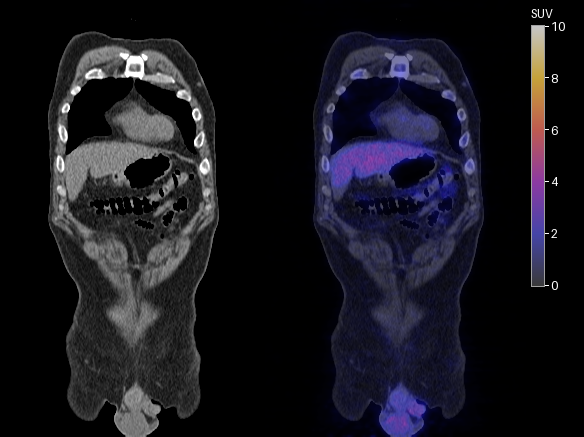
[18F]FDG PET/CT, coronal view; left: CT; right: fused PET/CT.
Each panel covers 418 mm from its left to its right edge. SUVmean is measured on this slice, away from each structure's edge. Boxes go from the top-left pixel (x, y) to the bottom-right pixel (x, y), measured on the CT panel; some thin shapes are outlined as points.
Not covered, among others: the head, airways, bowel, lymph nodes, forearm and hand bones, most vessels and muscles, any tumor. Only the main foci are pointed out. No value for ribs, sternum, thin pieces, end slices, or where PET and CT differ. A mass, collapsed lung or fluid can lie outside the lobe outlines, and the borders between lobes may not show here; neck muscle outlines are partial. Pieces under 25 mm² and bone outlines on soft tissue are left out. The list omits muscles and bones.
The plane lies in the front part of the trunk.
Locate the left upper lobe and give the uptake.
Outline (137, 81) (163, 92) (170, 92) (174, 98) (187, 103) (193, 124) (192, 147) (194, 151) (186, 145) (174, 118) (169, 113) (158, 110) (139, 93) (136, 87); SUVmean about 0.3.
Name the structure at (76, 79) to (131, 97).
Right upper lobe, SUVmean about 0.4.
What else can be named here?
Stomach: (111, 152) to (171, 187); SUVmean about 0.4
Liver: (64, 143) to (157, 200); SUVmean about 2.6
Right ventricle: (116, 103) to (159, 140); SUVmean about 1.1
Right middle lobe: (66, 96) to (122, 151); SUVmean about 0.4
Myocardium: (152, 114) to (174, 138)
Left ventricle: (161, 124) to (169, 132)